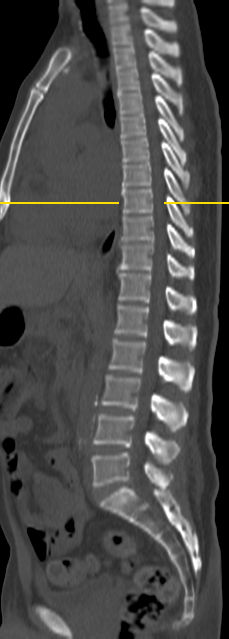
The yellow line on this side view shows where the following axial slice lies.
The line crosses the T9 vertebral body.
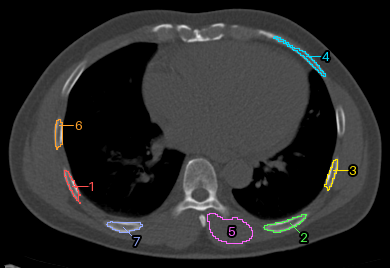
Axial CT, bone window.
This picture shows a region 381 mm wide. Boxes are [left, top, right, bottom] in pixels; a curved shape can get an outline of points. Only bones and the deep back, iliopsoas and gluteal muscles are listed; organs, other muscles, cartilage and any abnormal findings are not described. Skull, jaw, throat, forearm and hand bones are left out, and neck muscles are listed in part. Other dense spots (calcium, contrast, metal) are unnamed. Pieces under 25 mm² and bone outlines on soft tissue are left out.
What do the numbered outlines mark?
1: right 8th rib
2: left 9th rib
3: left 8th rib
4: left 6th rib
5: left deep back muscles
6: right 7th rib
7: right 9th rib
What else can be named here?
Part of T8: [200, 214, 205, 224]
T9 vertebra: [172, 159, 228, 216]
Left 7th rib: [337, 107, 343, 136]
Right 6th rib: [61, 62, 85, 96]
Sternum: [185, 27, 208, 41]
Right deep back muscles: [147, 211, 199, 243]